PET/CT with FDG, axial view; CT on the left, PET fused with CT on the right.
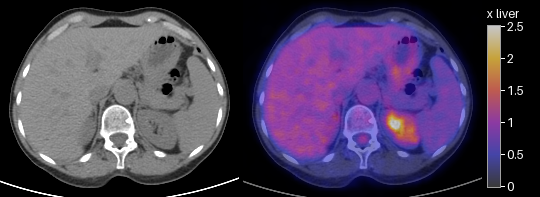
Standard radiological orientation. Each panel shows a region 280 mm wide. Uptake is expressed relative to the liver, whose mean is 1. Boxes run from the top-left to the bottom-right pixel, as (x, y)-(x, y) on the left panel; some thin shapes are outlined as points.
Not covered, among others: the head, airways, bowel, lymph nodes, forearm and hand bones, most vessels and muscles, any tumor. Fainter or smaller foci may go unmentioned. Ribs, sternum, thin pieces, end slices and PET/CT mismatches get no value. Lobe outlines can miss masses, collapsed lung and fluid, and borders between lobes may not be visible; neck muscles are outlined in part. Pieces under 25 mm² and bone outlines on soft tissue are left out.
The slice passes through the abdomen.
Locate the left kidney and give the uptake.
At (139, 110)-(173, 147); mean uptake 1.5 times the liver's.
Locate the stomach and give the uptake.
At (142, 33)-(180, 97); mean uptake 0.8 times the liver's.
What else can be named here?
Vertebrae (parts of two levels): (101, 105)-(135, 146) and outline (130, 144) (135, 147) (125, 154) (123, 167) (117, 167) (118, 159) (116, 155) (105, 147) (120, 150); mean uptake 0.8 times the liver's
Pancreas: (143, 85)-(164, 106)
Inferior vena cava: (91, 87)-(107, 101)
Right ribs: (23, 65)-(28, 75) and (17, 92)-(20, 103) and (18, 120)-(23, 134) and (40, 154)-(53, 162) and (80, 154)-(90, 161)
Aorta: (114, 83)-(136, 104); mean uptake 0.8 times the liver's
Left ribs: (207, 59)-(214, 70) and (218, 85)-(222, 94) and (217, 109)-(221, 124) and (133, 131)-(137, 137) and (191, 147)-(201, 155) and (154, 152)-(165, 156)
Left deep back muscles: (126, 151)-(176, 173); mean uptake 0.3 times the liver's
Right adrenal gland: (93, 103)-(96, 114)
Right deep back muscles: (70, 153)-(115, 175); mean uptake 0.3 times the liver's
Spleen: (171, 57)-(216, 151); mean uptake 0.7 times the liver's
Liver: (21, 25)-(163, 159); here 1.0 times the whole liver's mean
On PET there is increased uptake at (146, 117)-(158, 130), in or next to the left kidney (peak above 2.5 times the liver's mean, the top of the scale).